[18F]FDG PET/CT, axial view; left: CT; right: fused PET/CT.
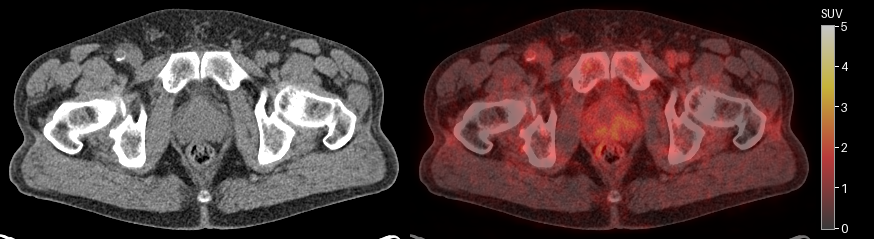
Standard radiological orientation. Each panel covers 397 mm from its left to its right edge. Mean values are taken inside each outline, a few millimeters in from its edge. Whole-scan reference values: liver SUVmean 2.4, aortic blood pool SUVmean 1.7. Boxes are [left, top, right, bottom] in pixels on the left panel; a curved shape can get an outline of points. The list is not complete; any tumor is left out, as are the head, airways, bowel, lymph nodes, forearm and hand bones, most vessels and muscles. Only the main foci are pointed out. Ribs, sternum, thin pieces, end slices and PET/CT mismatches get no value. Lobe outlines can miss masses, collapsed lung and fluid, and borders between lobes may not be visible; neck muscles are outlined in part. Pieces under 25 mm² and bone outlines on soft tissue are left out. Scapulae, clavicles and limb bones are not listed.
Pelvis.
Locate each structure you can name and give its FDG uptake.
[{"structure": "left iliac or femoral artery", "location": "[269, 51, 279, 62]"}, {"structure": "right iliac or femoral artery", "location": "[114, 49, 126, 61]"}, {"structure": "left iliac or femoral vein", "location": "[255, 51, 268, 67]"}, {"structure": "right iliac or femoral vein", "location": "[127, 49, 142, 65]"}, {"structure": "left gluteus maximus", "location": "[223, 138, 379, 210]", "uptake": "SUVmean about 0.7"}, {"structure": "right gluteus maximus", "location": "[30, 152, 180, 210]", "uptake": "SUVmean about 0.6"}, {"structure": "left iliopsoas", "location": "[281, 54, 322, 88]", "uptake": "SUVmean about 0.8"}, {"structure": "right iliopsoas", "location": "[81, 58, 114, 88]", "uptake": "SUVmean about 0.8"}, {"structure": "left hip bone", "location": "[255, 91, 294, 164] and [201, 52, 245, 90]", "uptake": "SUVmean about 1.2"}, {"structure": "right hip bone", "location": "[110, 111, 146, 167] and [160, 52, 199, 91]", "uptake": "SUVmean about 1.2"}, {"structure": "coccyx or lowest sacrum", "location": "[198, 191, 210, 201]"}]